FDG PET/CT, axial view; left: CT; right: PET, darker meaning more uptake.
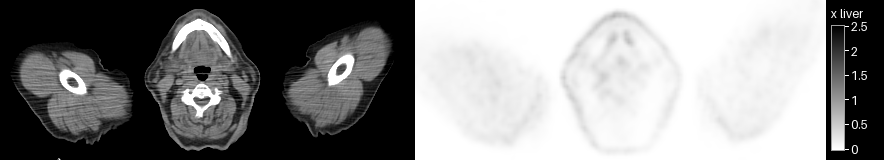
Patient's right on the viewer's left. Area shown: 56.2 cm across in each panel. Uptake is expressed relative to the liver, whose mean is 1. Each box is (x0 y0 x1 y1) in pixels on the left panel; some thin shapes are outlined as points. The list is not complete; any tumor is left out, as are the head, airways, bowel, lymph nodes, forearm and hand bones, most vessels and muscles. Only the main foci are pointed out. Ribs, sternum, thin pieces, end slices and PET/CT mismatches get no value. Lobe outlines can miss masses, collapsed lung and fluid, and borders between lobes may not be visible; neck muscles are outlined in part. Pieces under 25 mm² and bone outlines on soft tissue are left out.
Level of the middle cervical spine.
Anatomy and uptake:
- Left humerus: (329 53 354 84); mean uptake 0.1 times the liver's
- Right humerus: (59 69 84 93); mean uptake 0.2 times the liver's
- Cervical vertebra: (182 84 221 117); mean uptake 0.2 times the liver's